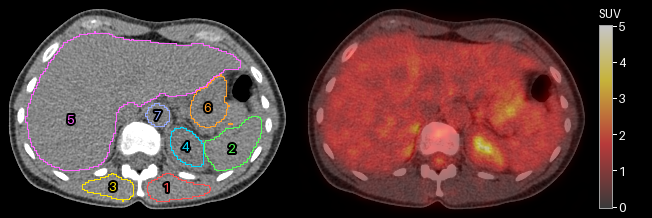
PET/CT with FDG, axial slice; CT on the left, PET fused with CT on the right.
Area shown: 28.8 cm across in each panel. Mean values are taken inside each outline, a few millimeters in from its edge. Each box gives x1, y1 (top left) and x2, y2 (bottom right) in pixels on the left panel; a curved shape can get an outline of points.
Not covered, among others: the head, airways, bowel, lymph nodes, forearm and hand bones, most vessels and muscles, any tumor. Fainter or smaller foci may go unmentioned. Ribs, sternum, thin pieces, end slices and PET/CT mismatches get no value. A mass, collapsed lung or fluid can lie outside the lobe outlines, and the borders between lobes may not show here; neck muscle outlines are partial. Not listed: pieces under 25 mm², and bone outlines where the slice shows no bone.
The slice passes through the abdomen.
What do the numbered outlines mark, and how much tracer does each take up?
1: left paraspinal muscles, mean SUV 0.5
2: spleen, mean SUV 1.6
3: right paraspinal muscles, mean SUV 0.5
4: left kidney, mean SUV 2.7
5: liver, mean SUV 1.6
6: stomach with its contents, mean SUV 2.3
7: aorta, mean SUV 1.4
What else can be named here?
Left adrenal: x1=177 y1=116 x2=183 y2=121
IVC: x1=117 y1=103 x2=138 y2=118
Vertebrae (parts of two levels): x1=123 y1=122 x2=159 y2=154 and x1=122 y1=165 x2=128 y2=174 and x1=149 y1=165 x2=157 y2=174 and x1=125 y1=168 x2=154 y2=195
Right ribs: x1=43 y1=43 x2=58 y2=59 and x1=28 y1=77 x2=35 y2=90 and x1=17 y1=108 x2=22 y2=121 and x1=25 y1=143 x2=33 y2=156 and x1=94 y1=169 x2=106 y2=175 and x1=54 y1=171 x2=67 y2=179
Left ribs: x1=251 y1=67 x2=261 y2=81 and x1=262 y1=96 x2=267 y2=107 and x1=267 y1=119 x2=270 y2=130 and x1=251 y1=147 x2=261 y2=159 and x1=217 y1=171 x2=232 y2=179 and x1=179 y1=173 x2=193 y2=178
On PET there is increased uptake at x1=180 y1=142 x2=189 y2=150, in or next to the left kidney (SUV up to 4.4 here).